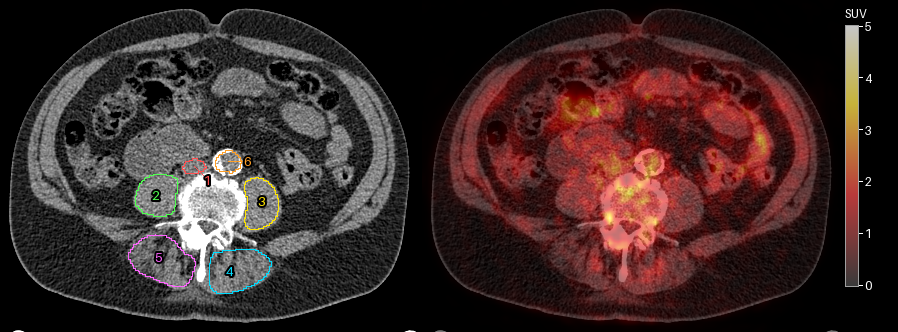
FDG PET/CT, axial view; CT on the left, PET fused with CT on the right.
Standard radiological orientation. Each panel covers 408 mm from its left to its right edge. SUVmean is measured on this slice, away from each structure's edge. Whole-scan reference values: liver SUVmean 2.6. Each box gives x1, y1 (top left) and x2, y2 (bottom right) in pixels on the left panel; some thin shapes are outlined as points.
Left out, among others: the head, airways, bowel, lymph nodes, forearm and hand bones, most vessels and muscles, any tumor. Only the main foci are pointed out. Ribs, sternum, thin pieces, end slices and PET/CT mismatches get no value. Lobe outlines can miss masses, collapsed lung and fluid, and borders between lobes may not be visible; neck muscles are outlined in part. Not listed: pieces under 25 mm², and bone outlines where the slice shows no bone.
Abdomen.
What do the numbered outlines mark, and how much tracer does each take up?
1: inferior vena cava, SUVmean about 2.5, similar to the liver
2: right psoas, SUVmean about 1.3
3: left psoas, SUVmean about 1.0
4: left deep back muscles, SUVmean about 1.0
5: right deep back muscles, SUVmean about 0.8
6: aorta, SUVmean about 2.4, similar to the liver
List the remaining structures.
Vertebrae (parts of two levels): outline 204,174 211,174 218,181 237,183 244,202 240,217 231,228 255,243 235,236 225,245 213,234 204,247 204,274 203,279 198,280 196,275 201,265 199,234 193,233 188,239 182,239 175,226 159,228 158,224 184,217 180,195 195,182 196,177 and x1=187 y1=235 x2=198 y2=248 and x1=213 y1=240 x2=223 y2=248; SUVmean about 2.1